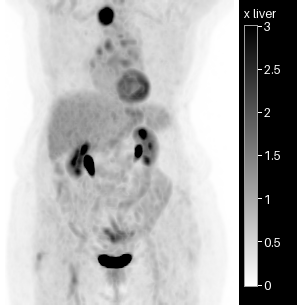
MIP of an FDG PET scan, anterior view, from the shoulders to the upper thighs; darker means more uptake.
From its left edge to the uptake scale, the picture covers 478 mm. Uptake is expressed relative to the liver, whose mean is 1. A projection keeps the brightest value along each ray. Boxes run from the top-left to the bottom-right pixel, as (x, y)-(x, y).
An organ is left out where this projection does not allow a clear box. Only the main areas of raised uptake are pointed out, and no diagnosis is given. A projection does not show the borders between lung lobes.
Organs that stand out:
- Heart: (87, 59)-(150, 105); peak uptake 2.4 times the liver's mean
- Liver: (45, 90)-(134, 163); projected value about 1.1 x the liver's mean
- Spleen: (131, 103)-(171, 140); projected value about 0.9 x the liver's mean
- Left kidney: (129, 129)-(158, 170); peak above 3 times the liver's mean, the top of the scale
- Right kidney: (63, 140)-(94, 183); peak above 3 times the liver's mean, the top of the scale
- Urinary bladder: (95, 252)-(132, 270); peak above 3 times the liver's mean, the top of the scale
A focus of increased uptake lies in the chest, right of the midline, at (96, 4)-(114, 28); peak above 3 times the liver's mean, the top of the scale. Focal uptake in the chest, right of the midline, at (103, 39)-(112, 50): peak uptake 2.0 times the liver's mean. Focal uptake in the chest, right of the midline, at (96, 47)-(101, 53): peak uptake 1.8 times the liver's mean.
Further increased uptake at (109, 234)-(118, 243) (peak uptake 2.4 times the liver's mean) lies outside the named organs, though on this projection it may overlap them.